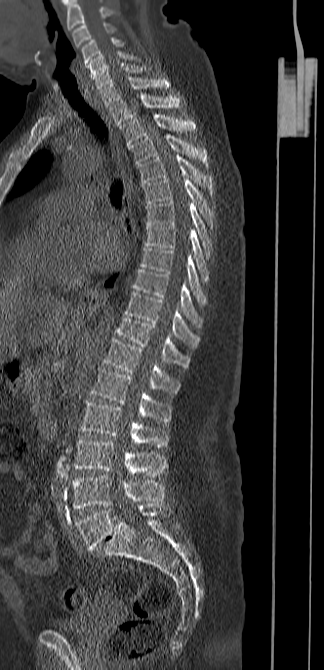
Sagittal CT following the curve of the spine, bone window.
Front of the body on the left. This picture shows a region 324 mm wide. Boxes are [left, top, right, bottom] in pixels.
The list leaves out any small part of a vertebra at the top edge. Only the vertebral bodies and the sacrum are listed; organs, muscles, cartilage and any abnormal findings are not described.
C2 at [67, 0, 84, 27] (cut by the top edge). C3 at [73, 26, 89, 43]. C4: [82, 42, 97, 58]. C5 at [89, 59, 105, 71]. The C6 vertebra is at [96, 71, 110, 86]. C7 at [101, 86, 118, 102]. T1 at [111, 101, 131, 120]. The T2 vertebra is at [123, 119, 142, 140]. The T3 vertebra is at [134, 139, 156, 158]. T4 at [140, 161, 165, 180]. T5 at [144, 182, 170, 203]. The T6 vertebra is at [147, 204, 173, 224]. T7 at [147, 225, 175, 247]. T8 at [142, 251, 172, 268]. T9: [136, 274, 168, 294]. T10 at [128, 294, 161, 320]. T11: [119, 319, 153, 343]. T12 at [106, 342, 139, 371]. L1: [95, 370, 129, 402]. L2 at [85, 403, 120, 433]. L3: [76, 440, 113, 468]. L4 at [73, 476, 109, 507]. L5 at [78, 511, 111, 547]. Sacrum and coccyx at [104, 520, 202, 655].